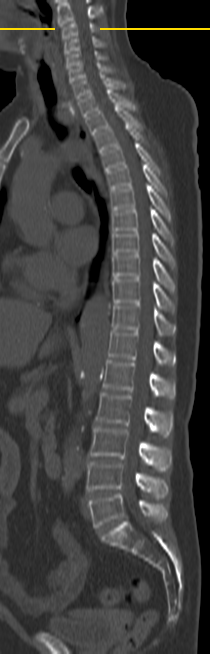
Sagittal CT along the spine; the yellow line, broken over the vertebra, marks the level of the next picture.
The line runs through the body of C3.
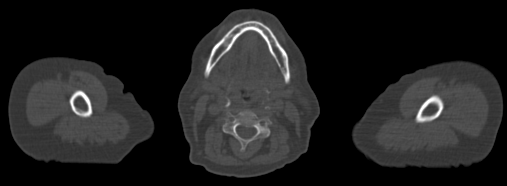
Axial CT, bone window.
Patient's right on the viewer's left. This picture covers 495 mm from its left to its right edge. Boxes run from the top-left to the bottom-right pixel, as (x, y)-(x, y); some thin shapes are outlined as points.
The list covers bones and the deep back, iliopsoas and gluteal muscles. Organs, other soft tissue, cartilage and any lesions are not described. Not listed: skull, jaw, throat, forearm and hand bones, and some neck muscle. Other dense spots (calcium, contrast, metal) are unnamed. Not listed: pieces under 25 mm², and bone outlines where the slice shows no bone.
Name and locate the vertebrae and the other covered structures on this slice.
Structures:
- C3: (223, 112)-(271, 149)
- Left humerus: (415, 95)-(443, 123)
- Right humerus: (69, 89)-(92, 117)